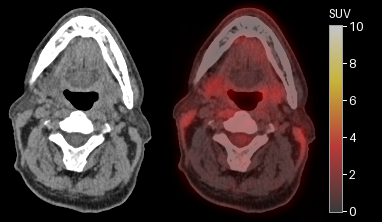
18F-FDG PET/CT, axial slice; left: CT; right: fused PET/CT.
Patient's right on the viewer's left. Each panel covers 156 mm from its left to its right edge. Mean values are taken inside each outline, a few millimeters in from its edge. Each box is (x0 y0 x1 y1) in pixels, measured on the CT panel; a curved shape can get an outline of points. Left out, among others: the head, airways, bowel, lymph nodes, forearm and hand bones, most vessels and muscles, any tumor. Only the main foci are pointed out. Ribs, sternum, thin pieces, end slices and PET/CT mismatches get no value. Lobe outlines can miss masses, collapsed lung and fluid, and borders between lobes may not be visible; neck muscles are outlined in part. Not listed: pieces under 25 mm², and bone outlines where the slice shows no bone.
Level of the upper cervical spine.
Cervical vertebrae (parts of two levels), (64 112 88 132) and (61 119 64 128) and (87 121 91 131) and (102 124 109 132) and outline 56,133 73,149 86,144 92,136 101,135 103,140 84,158 80,171 76,171 67,168 62,147 50,138, mean SUV 1.3.
Focal uptake at the level of the upper neck, far right of the midline, at (20 116 25 122): SUV up to 3.5 here. There is a focus of increased uptake at the level of the upper neck, right of the midline, in front of the spine (SUV up to 3.3 here), at (44 81 55 92). Focal uptake at the level of the upper neck, left of the midline, in front of the spine, at (96 90 114 98): SUV up to 3.3 here. A focus of increased uptake lies at the level of the upper neck, far left of the midline, at (133 130 139 144); SUV up to 3.3 here.